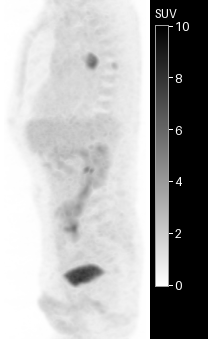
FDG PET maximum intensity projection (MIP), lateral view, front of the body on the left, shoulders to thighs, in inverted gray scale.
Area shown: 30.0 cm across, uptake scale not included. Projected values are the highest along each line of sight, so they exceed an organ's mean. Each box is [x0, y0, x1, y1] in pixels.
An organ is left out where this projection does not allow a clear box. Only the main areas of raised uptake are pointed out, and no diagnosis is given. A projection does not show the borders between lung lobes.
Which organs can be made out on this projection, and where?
Liver [23, 116, 110, 167]: projected value about SUV 2.1. The urinary bladder is at [60, 262, 103, 288], peak SUV 8.1 in this picture. The kidney region is at [70, 140, 112, 200], peak SUV 4.7 in this picture.
There is a focus of increased uptake at the level of the chest (peak SUV 5.8 in this picture), at [86, 53, 97, 71].
Further areas of uptake project over the abdomen or pelvis at [65, 223, 76, 233]; peak SUV 5.6 in this picture.